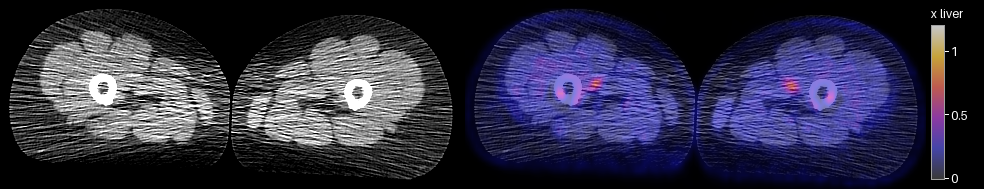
PET/CT with FDG, axial slice; left: CT; right: fused PET/CT.
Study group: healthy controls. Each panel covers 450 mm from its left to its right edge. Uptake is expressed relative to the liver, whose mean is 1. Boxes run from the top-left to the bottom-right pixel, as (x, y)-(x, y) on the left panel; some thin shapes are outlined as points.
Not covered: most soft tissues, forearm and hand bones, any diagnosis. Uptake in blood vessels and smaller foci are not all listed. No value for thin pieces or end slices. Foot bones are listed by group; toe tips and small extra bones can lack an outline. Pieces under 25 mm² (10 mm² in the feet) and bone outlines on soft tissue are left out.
Thighs.
| Structure | Location | Uptake |
|---|---|---|
| left femur | (344, 78)-(372, 110) | mean uptake 0.3 times the liver's |
| right femur | (89, 73)-(116, 105) | mean uptake 0.3 times the liver's |